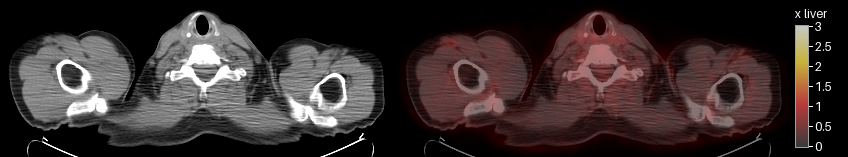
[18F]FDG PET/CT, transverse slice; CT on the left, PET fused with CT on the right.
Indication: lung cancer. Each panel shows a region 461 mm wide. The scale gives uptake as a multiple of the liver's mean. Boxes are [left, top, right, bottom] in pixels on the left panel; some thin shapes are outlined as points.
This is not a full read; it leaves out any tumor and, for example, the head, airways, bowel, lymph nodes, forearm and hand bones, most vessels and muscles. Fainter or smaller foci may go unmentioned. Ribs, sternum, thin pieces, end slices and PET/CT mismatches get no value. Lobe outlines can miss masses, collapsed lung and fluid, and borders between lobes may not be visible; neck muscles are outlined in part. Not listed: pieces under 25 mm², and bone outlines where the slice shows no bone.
Level of the lower cervical spine.
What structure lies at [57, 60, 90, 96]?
Right humerus, mean uptake 0.2 times the liver's.
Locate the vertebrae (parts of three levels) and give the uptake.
At [194, 45, 210, 49] and [179, 49, 220, 64] and [171, 67, 198, 83] and [211, 67, 239, 83] and [199, 81, 211, 91]; mean uptake 0.5 times the liver's.
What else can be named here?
Right scapula: [68, 90, 97, 114]; mean uptake 0.3 times the liver's
Left scapula: [308, 102, 335, 125]; mean uptake 0.3 times the liver's
Left rib: [236, 69, 245, 75]
Left humerus: [310, 73, 345, 113]; mean uptake 0.1 times the liver's
Left clavicle: [291, 100, 308, 120]
Right deep back muscles (part): [173, 81, 196, 107]; mean uptake 0.3 times the liver's
Right clavicle: [96, 98, 105, 111]
Left deep back muscles (part): [209, 84, 230, 109]; mean uptake 0.4 times the liver's